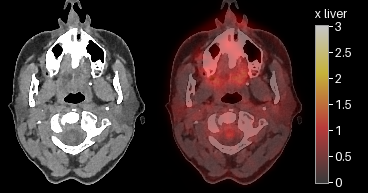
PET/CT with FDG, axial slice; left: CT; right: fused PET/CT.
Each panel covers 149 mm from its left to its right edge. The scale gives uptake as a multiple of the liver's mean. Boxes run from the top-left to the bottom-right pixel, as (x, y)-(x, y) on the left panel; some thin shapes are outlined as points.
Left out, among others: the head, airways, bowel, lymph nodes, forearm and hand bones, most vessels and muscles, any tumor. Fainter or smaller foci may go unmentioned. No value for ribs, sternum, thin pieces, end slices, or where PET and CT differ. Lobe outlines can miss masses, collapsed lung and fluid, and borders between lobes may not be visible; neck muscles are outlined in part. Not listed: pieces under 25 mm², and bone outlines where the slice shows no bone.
Level of the upper cervical spine.
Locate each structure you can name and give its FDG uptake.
Cervical vertebrae (parts of two levels): outline (86, 111) (92, 112) (96, 117) (94, 128) (99, 128) (105, 117) (110, 120) (110, 124) (98, 132) (92, 144) (78, 153) (62, 150) (57, 143) (76, 146) (88, 138) (88, 132) (83, 128) and (59, 111)-(81, 127) and (50, 116)-(56, 131)